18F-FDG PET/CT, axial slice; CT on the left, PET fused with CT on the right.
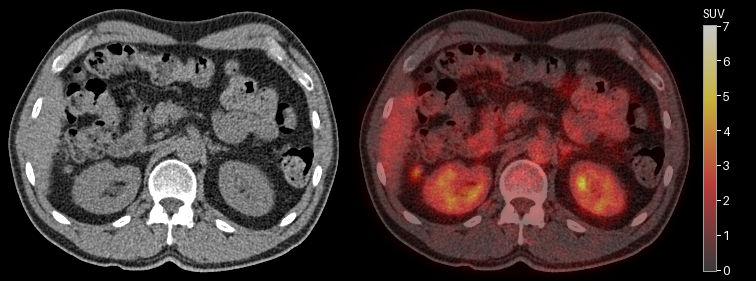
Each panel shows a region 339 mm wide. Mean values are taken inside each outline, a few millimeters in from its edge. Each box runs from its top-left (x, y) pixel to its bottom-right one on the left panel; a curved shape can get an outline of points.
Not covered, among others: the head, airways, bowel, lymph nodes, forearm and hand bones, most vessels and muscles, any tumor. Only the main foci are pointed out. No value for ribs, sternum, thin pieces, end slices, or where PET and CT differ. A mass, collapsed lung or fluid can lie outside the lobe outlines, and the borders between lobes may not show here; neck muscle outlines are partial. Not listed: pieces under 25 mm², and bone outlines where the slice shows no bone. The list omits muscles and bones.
The slice passes through the abdomen.
Structures:
- Left adrenal gland: (209, 144) to (228, 153)
- Left kidney: (218, 160) to (274, 216); SUVmean about 2.9
- Right kidney: (72, 161) to (140, 213); SUVmean about 2.9
- Liver: (30, 80) to (61, 190); SUVmean about 1.9
- Pancreas: (150, 101) to (175, 126); SUVmean about 1.7
- Aorta: (176, 138) to (200, 162); SUVmean about 2.2
- Inferior vena cava: (141, 144) to (154, 151)
- Portal and splenic vein: (173, 106) to (183, 117)
Increased uptake in or close to the left kidney lies at (227, 178) to (234, 189); peak SUV 5.3 in this picture.